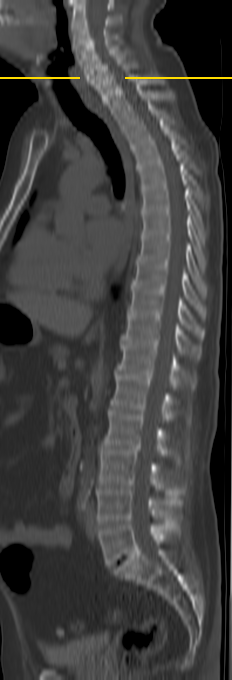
The yellow line on this side view shows where the following axial slice lies.
The slice is at C6.
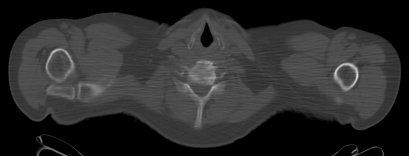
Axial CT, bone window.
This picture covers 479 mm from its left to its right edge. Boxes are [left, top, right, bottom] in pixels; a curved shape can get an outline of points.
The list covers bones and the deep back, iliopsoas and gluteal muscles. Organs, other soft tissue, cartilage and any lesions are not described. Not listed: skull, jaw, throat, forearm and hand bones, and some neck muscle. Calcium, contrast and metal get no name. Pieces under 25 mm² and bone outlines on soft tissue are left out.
Labeled structures:
Part of C5: [197, 60, 209, 64]
C6 vertebra: [179, 63, 216, 82]
Part of C7: outline 175,80 187,84 199,97 206,95 213,85 204,83 210,80 213,80 213,85 225,82 223,89 213,93 203,105 199,127 194,126 198,112 197,101 178,90
Right clavicle: [77, 83, 108, 97]
Left humerus: [334, 62, 358, 90]
Right humerus: [46, 48, 73, 84]
Right scapula: [48, 82, 74, 97]
Left deep back muscles (part): [206, 97, 231, 120]
Right deep back muscles (part): [168, 94, 193, 117]